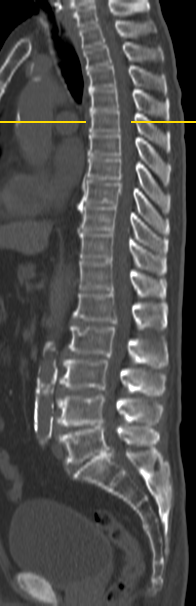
Sagittal CT along the spine; the yellow line, broken over the vertebra, marks the level of the next picture.
The line runs through the body of T6.
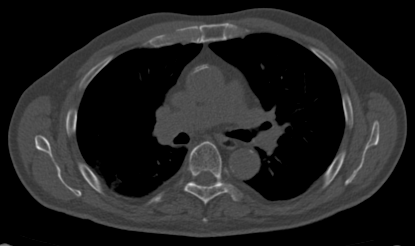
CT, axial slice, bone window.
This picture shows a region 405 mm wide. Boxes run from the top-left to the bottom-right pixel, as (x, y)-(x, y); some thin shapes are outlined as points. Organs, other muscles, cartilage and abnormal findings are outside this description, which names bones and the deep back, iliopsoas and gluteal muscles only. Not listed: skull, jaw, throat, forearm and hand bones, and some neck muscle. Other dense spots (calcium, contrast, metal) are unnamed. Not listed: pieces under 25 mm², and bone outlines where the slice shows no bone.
T6 vertebra at (184, 142)-(241, 203). The left 4th rib is at (312, 48)-(337, 70). Left 5th rib at (342, 96)-(352, 127). Left 6th rib: (322, 153)-(344, 187). Right 3rd rib: (147, 40)-(155, 46). The right 4th rib is at (79, 57)-(110, 89). Right 5th rib at (67, 110)-(77, 136). Right 6th rib at (79, 164)-(103, 193). Right 7th rib: (148, 193)-(162, 203). Sternum at (195, 23)-(231, 41). Left scapula: outline (375, 121) (379, 126) (378, 141) (366, 150) (361, 167) (354, 177) (346, 183) (346, 180) (360, 163). Right scapula: outline (37, 135) (43, 136) (48, 141) (62, 179) (70, 187) (77, 189) (80, 195) (76, 195) (60, 180) (50, 156) (36, 147) (35, 137). Left deep back muscles at (211, 197)-(249, 218). Right deep back muscles: (162, 196)-(200, 218).